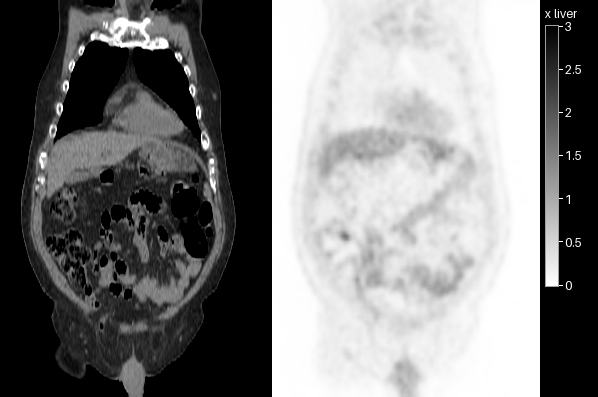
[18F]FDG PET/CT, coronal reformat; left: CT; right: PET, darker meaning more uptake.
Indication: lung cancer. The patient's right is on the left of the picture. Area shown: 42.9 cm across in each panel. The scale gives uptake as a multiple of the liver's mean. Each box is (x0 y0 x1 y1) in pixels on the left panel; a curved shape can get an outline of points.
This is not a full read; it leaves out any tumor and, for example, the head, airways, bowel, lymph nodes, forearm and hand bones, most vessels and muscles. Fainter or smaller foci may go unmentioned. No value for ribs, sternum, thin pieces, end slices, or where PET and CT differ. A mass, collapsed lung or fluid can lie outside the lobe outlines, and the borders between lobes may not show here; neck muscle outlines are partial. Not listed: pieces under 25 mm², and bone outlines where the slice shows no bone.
The plane lies in the front part of the trunk.
Gallbladder (66 169 88 183): mean uptake 0.4 times the liver's. Liver, (46 131 155 199), here 0.9 times the whole liver's mean. The right lower lobe is at (56 134 58 137). Right middle lobe (56 88 107 137): mean uptake 0.2 times the liver's. Left upper lobe (133 47 199 140): mean uptake 0.1 times the liver's. The right upper lobe is at (70 41 127 90), mean uptake 0.2 times the liver's. The pancreas is at (116 163 134 171). Stomach, (139 141 182 168), mean uptake 0.9 times the liver's. Myocardium: (159 109 183 133). The right atrium is at (108 97 117 108). Right ventricle (120 91 170 137): mean uptake 0.7 times the liver's. Sternum at (114 19 150 49). Right ribs at (92 34 100 40) and (79 47 84 55) and (69 63 74 71) and (63 81 68 93) and (57 103 61 115) and (49 125 55 137). Left ribs: (175 53 181 62) and (185 66 189 77) and (190 84 195 96) and (196 106 200 118) and (201 131 208 149).